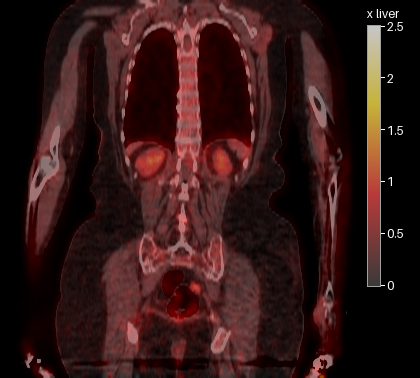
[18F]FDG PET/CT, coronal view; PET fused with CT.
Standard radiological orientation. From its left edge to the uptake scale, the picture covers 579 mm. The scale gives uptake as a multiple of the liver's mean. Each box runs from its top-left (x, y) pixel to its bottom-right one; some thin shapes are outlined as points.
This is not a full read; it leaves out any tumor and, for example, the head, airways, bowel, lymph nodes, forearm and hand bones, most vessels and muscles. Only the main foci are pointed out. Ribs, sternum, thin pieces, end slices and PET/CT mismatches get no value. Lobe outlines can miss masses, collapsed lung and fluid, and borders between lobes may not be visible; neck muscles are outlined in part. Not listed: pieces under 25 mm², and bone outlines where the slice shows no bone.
The plane lies in the back part of the trunk.
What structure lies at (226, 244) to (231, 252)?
Left gluteus medius.
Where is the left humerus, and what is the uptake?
At (309, 84) to (326, 127); mean uptake 0.2 times the liver's.
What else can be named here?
Right ribs: outline (160, 22) (167, 22) (168, 27) (156, 27) (155, 30) (150, 30) (149, 33) (146, 33) (145, 36) (143, 36) (147, 28) (150, 28) (151, 25) (159, 25) and (174, 37) to (177, 40) and (134, 44) to (139, 52) and (177, 47) to (179, 55) and (129, 59) to (133, 68) and (127, 75) to (130, 83) and (125, 91) to (127, 102) and (122, 109) to (124, 118) and (121, 131) to (124, 140) and (125, 156) to (128, 165)
Spleen: (228, 141) to (245, 158)
Right ischium: (128, 322) to (137, 343)
Right lower lobe: (125, 41) to (177, 149); mean uptake 0.2 times the liver's
Left ischium: (211, 328) to (230, 352); mean uptake 0.5 times the liver's
Right humerus: (46, 125) to (59, 171); mean uptake 0.2 times the liver's
Right kidney: (136, 147) to (163, 174)
Right ilium: (139, 234) to (155, 274); mean uptake 0.5 times the liver's
Right deep back muscles: (142, 191) to (178, 246) and (166, 6) to (183, 27); mean uptake 0.3 times the liver's
Sacrum: outline (180, 237) (184, 237) (188, 246) (195, 253) (203, 253) (203, 258) (209, 266) (209, 277) (196, 265) (191, 265) (190, 268) (189, 265) (169, 265) (168, 261) (163, 261) (162, 265) (159, 265) (155, 271) (151, 271) (150, 259) (154, 259) (159, 250) (167, 250) (168, 247) (174, 247); mean uptake 0.5 times the liver's
Left kidney: (213, 150) to (231, 174); mean uptake 1.0 times the liver's
Left lower lobe: (198, 25) to (250, 146); mean uptake 0.2 times the liver's
Left scapula: outline (221, 6) (224, 6) (225, 9) (231, 9) (232, 12) (238, 12) (239, 16) (243, 16) (248, 27) (255, 28) (254, 36) (251, 36) (251, 34) (248, 33) (248, 28) (245, 27) (241, 18) (238, 18) (237, 15) (232, 15) (231, 11) (223, 11)
Right upper lobe: (136, 28) to (172, 61); mean uptake 0.3 times the liver's
Left ribs: (204, 19) to (229, 27) and (196, 34) to (198, 40) and (234, 34) to (239, 43) and (241, 50) to (245, 58) and (245, 66) to (249, 77) and (248, 84) to (250, 96) and (250, 103) to (253, 115) and (251, 131) to (253, 140) and (244, 159) to (247, 168)
Left hip bone: (210, 312) to (213, 321)
Vertebrae (parts of 16 levels): (183, 6) to (186, 11) and (183, 19) to (187, 27) and (169, 22) to (174, 30) and (177, 22) to (201, 36) and (179, 34) to (184, 52) and (190, 34) to (195, 52) and (179, 53) to (195, 68) and (179, 69) to (196, 80) and (178, 81) to (197, 93) and (177, 94) to (198, 108) and (177, 109) to (200, 124) and (177, 125) to (200, 140) and (177, 141) to (199, 155) and (177, 159) to (180, 171) and (193, 159) to (196, 171) and (169, 175) to (178, 183) and (193, 175) to (198, 186) and (159, 181) to (162, 186) and (178, 184) to (188, 199) and (181, 203) to (184, 221) and (179, 216) to (184, 227) and (180, 228) to (184, 236); mean uptake 0.7 times the liver's
Right gluteus maximus: (103, 241) to (138, 377); mean uptake 0.3 times the liver's
Left gluteus maximus: (224, 253) to (259, 377); mean uptake 0.3 times the liver's
Left ilium: (208, 234) to (223, 280); mean uptake 0.6 times the liver's
Right scapula: outline (137, 9) (140, 9) (139, 15) (136, 15) (135, 18) (132, 19) (132, 27) (126, 46) (125, 43) (122, 43) (122, 34) (129, 33) (131, 27) (130, 22) (132, 16) (136, 15) and (141, 0) to (155, 8)
Left deep back muscles: (187, 187) to (222, 249) and (188, 6) to (203, 27); mean uptake 0.3 times the liver's
Liver: (128, 144) to (140, 152)